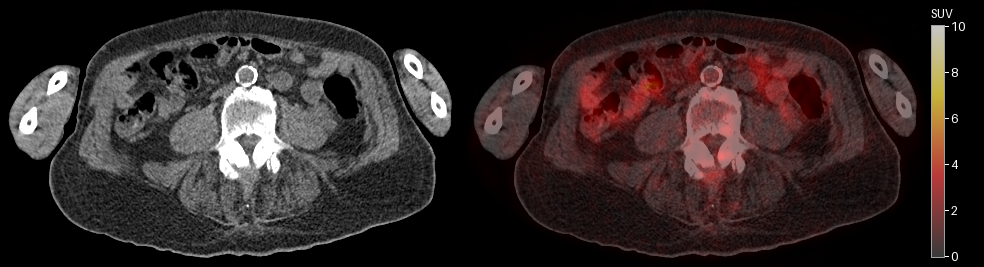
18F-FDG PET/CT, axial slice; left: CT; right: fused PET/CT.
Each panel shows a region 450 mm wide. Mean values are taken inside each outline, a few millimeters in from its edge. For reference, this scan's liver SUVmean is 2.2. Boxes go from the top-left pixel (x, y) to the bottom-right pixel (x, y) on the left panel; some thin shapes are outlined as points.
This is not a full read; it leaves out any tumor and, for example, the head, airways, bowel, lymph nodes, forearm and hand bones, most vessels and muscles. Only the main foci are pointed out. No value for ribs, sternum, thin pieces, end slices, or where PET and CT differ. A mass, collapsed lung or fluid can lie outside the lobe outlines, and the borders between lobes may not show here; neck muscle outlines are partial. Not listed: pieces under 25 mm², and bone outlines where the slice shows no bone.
The slice passes through the abdomen.
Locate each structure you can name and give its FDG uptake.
| Structure | Location | Uptake |
|---|---|---|
| aorta | (236, 66) to (255, 85) | SUVmean about 1.6, below the liver |
| left deep back muscles | (255, 163) to (319, 219) | SUVmean about 0.7 |
| right deep back muscles | (181, 166) to (243, 223) | SUVmean about 0.7 |
| left psoas | (281, 104) to (323, 148) | SUVmean about 0.8 |
| right psoas | (172, 107) to (217, 151) | SUVmean about 0.9 |
| vertebrae (parts of three levels) | (215, 91) to (288, 179) and (272, 155) to (278, 163) and (259, 156) to (265, 165) and (270, 158) to (278, 171) and (219, 158) to (223, 166) | SUVmean about 1.6 |
There is increased uptake outside the named organs at (177, 82) to (193, 90) (peak SUV 4.9 in this picture).